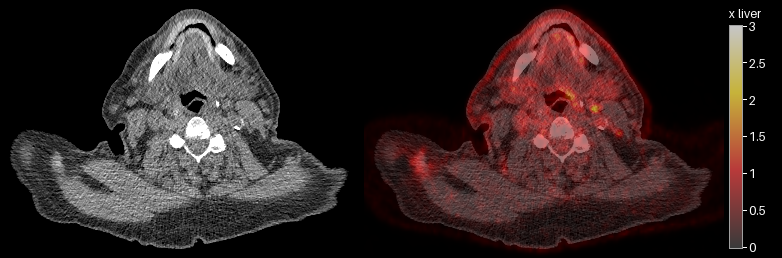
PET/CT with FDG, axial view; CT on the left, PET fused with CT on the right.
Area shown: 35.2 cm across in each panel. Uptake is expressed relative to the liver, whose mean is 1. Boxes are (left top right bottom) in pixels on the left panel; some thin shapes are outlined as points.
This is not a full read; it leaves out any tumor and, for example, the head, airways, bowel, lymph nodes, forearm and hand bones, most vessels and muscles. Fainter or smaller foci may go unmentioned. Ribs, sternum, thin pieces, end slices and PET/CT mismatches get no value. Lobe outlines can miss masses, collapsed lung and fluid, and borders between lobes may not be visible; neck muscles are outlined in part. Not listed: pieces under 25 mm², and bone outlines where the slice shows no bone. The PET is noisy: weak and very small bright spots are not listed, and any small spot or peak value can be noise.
Level of the middle cervical spine.
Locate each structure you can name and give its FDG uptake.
[{"structure": "cervical vertebrae (parts of two levels)", "location": "(186 117 206 136) and (203 131 208 138) and (170 135 183 147) and (196 135 224 160)", "uptake": "mean uptake 0.7 times the liver's"}]